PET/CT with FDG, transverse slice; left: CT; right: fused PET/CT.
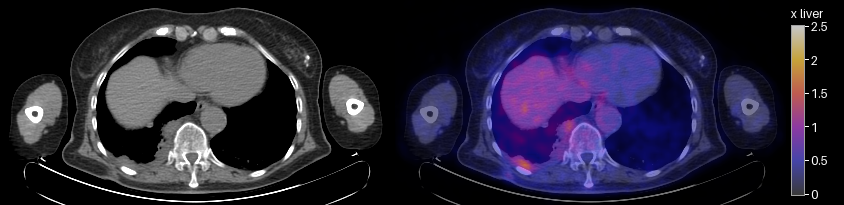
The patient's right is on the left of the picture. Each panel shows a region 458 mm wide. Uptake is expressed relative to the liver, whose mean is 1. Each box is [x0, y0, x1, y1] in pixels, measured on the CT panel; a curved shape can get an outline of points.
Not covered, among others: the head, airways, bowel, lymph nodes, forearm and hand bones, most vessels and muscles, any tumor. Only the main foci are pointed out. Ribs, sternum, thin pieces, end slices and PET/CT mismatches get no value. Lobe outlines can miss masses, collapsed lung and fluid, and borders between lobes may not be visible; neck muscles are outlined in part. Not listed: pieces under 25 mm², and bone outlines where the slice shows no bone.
Level of the lung bases and upper abdomen.
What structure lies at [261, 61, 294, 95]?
Upper lobe of the left lung.
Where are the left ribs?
At [259, 47, 276, 64] and [290, 76, 297, 89] and [296, 99, 301, 112] and [297, 120, 300, 131] and [284, 146, 293, 159] and [206, 149, 222, 165] and [250, 170, 264, 176].
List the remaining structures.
Middle lobe of the right lung: outline 160,37 175,41 171,52 135,55 110,70 136,44
Vertebrae (parts of two levels): [173, 123, 209, 170] and [190, 171, 196, 186]; about 0.7 x liver
Right ventricle: [187, 43, 241, 88]; about 0.6 x liver
IVC: [168, 85, 194, 102]; about 0.8 x liver
Right paraspinal muscles: [146, 167, 189, 183]; about 0.4 x liver
Right atrium: [188, 75, 194, 84]
Right humerus: [25, 106, 42, 122]; about 0.2 x liver
Liver: [107, 57, 172, 123]; mean uptake on this slice 0.9 times the whole liver's mean
Left humerus: [346, 98, 362, 114]; about 0.1 x liver
Lower lobe of the right lung: outline 108,74 103,93 104,102 112,118 124,129 148,128 169,103 195,103 191,113 173,121 168,129 166,150 161,159 154,163 142,166 139,162 124,162 132,162 133,159 128,155 113,155 101,142 96,105 101,84; about 0.7 x liver
Heart muscle: outline 241,48 251,48 260,54 266,68 264,82 260,90 247,101 232,106 225,105 214,99 211,87 229,57
Right ribs: [112, 48, 126, 62] and [97, 73, 105, 86] and [91, 97, 95, 109] and [92, 118, 96, 129] and [98, 143, 105, 155] and [168, 154, 173, 162] and [122, 167, 135, 174]
Left paraspinal muscles: [198, 167, 240, 183]; about 0.3 x liver
Aorta: [200, 107, 226, 133]; about 0.7 x liver
Left ventricle: [223, 53, 260, 96]; about 0.5 x liver
Lower lobe of the left lung: [210, 94, 296, 169]; about 0.4 x liver
There is a focus of increased uptake in the chest, right of the midline, next to the lower lobe of the right lung and a right rib (up to 1.6 x liver), at [126, 161, 133, 167].